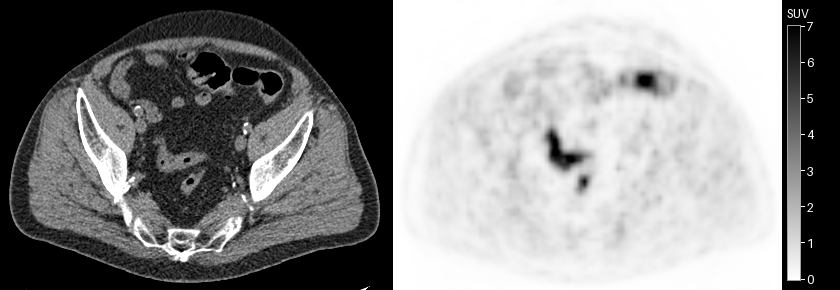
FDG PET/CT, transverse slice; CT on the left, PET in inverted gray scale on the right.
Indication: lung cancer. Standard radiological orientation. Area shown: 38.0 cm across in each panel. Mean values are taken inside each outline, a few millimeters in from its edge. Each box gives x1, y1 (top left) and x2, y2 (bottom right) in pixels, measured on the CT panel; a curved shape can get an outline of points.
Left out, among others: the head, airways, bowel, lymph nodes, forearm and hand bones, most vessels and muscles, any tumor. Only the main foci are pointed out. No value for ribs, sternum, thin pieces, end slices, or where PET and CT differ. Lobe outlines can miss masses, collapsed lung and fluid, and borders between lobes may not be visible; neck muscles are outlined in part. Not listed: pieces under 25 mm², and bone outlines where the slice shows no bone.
Pelvis.
Left iliac artery: x1=243 y1=123 x2=251 y2=133. Right iliac artery: x1=132 y1=106 x2=142 y2=116. Left external iliac vein at x1=235 y1=134 x2=247 y2=150. Right iliac vein: x1=135 y1=118 x2=147 y2=133. Left gluteus maximus, outline 354,194 357,219 351,227 278,240 237,259 228,259 224,254 229,243 261,224 330,208, SUVmean 0.6. Right gluteus maximus outline 35,177 45,181 63,200 125,229 140,244 139,253 128,253 105,240 44,222 32,207 31,188: SUVmean 0.6. Left gluteus medius x1=268 y1=118 x2=354 y2=213: SUVmean 0.9. Right gluteus medius x1=34 y1=101 x2=94 y2=202: SUVmean 0.7. The left gluteus minimus is at outline 320,115 327,115 330,120 316,162 291,187 280,190 281,181 308,150 315,133 315,121, SUVmean 0.8. Right gluteus minimus, outline 66,95 70,95 73,101 77,137 96,169 99,177 96,182 83,173 64,140 61,101, SUVmean 0.7. The left iliopsoas is at x1=248 y1=95 x2=308 y2=156, SUVmean 0.8. Right iliopsoas, x1=84 y1=84 x2=133 y2=146, SUVmean 0.9. The left ilium is at x1=251 y1=111 x2=313 y2=200 and x1=235 y1=217 x2=240 y2=231, SUVmean 1.1. The right ilium is at outline 78,89 85,95 100,128 125,155 128,188 122,197 130,211 130,222 124,219 120,203 115,202 114,195 107,190 97,166 84,148 78,125, SUVmean 1.1. Sacrum, outline 137,218 158,244 168,240 169,229 193,229 199,231 194,240 203,246 229,220 234,233 220,251 195,251 188,255 187,260 174,259 174,255 163,248 144,245 134,233, SUVmean 0.9.
Further areas of uptake in the abdomen or pelvis: x1=154 y1=129 x2=190 y2=168, x1=242 y1=73 x2=263 y2=90 and x1=187 y1=177 x2=194 y2=187; highest among them: peak above SUV 7, the top of the scale.